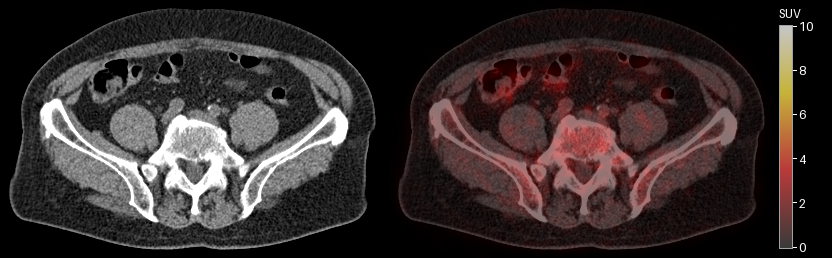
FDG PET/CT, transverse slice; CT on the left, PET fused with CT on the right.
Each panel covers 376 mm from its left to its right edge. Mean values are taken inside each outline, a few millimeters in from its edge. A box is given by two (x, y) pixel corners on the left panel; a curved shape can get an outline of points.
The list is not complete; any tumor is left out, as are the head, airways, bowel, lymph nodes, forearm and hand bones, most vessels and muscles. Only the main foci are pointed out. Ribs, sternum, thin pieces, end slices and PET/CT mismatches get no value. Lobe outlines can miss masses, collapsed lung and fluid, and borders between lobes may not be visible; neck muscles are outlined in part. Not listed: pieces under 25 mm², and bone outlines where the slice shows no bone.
Pelvis.
Outlined structures:
Left iliac artery: (207, 104)-(220, 116)
Right iliac artery: (169, 98)-(183, 111)
Left iliac vein: (189, 109)-(217, 125)
Right iliac vein: (161, 109)-(174, 123)
Left paraspinal muscles: (203, 192)-(237, 225); mean SUV 0.7
Right paraspinal muscles: (157, 189)-(190, 225); mean SUV 0.6
Right gluteus maximus: (86, 195)-(130, 216); mean SUV 0.6
Left gluteus medius: (264, 144)-(334, 196); mean SUV 0.8
Right gluteus medius: (46, 140)-(126, 196); mean SUV 0.8
Left psoas muscle: (231, 103)-(274, 146); mean SUV 1.0
Left iliacus muscle: outline (317, 115) (319, 115) (317, 122) (302, 136) (270, 156) (261, 157) (264, 150) (291, 137)
Right psoas muscle: (112, 106)-(156, 148); mean SUV 0.8
Right iliacus muscle: outline (72, 117) (87, 129) (100, 133) (125, 150) (126, 156) (118, 156) (87, 140) (72, 122); mean SUV 0.7
Left iliac bone: outline (332, 107) (337, 107) (347, 118) (347, 132) (342, 142) (336, 145) (321, 143) (275, 166) (260, 189) (259, 202) (250, 214) (240, 219) (243, 211) (241, 192) (251, 173) (261, 161) (302, 140); mean SUV 1.2
Right iliac bone: outline (54, 98) (59, 98) (69, 122) (87, 143) (101, 152) (136, 163) (137, 172) (153, 197) (156, 220) (147, 219) (132, 205) (131, 189) (116, 169) (69, 145) (53, 132) (46, 136) (41, 109); mean SUV 1.4
Sacrum: (141, 164)-(156, 180) and (238, 164)-(248, 176)
Vertebra: outline (177, 117) (211, 124) (222, 130) (226, 145) (242, 160) (228, 168) (223, 165) (214, 169) (220, 186) (209, 186) (197, 197) (197, 213) (192, 213) (192, 195) (171, 183) (178, 172) (182, 172) (192, 184) (199, 183) (211, 168) (212, 160) (189, 160) (178, 156) (174, 158) (174, 165) (155, 163) (151, 159) (163, 145) (169, 126); mean SUV 2.2